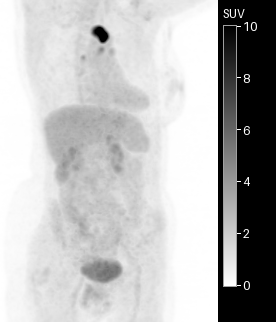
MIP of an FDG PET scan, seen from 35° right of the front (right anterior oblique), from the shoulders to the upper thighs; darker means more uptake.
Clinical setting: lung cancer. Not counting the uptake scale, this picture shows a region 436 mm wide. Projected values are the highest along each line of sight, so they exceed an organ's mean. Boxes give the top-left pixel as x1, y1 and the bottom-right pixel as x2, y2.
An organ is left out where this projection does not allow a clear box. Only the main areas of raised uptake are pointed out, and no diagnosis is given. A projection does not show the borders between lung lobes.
Visible uptake, head to foot:
- Heart: x1=85 y1=71 x2=152 y2=112; SUV up to 2.9 here
- Liver: x1=42 y1=104 x2=139 y2=175; around SUV 2.9 as projected
- Spleen: x1=109 y1=113 x2=152 y2=156; around SUV 2.4 as projected
- Left kidney: x1=102 y1=131 x2=129 y2=178; SUV up to 4.4 here
- Right kidney: x1=52 y1=148 x2=82 y2=184; SUV up to 4.3 here
- Bladder: x1=79 y1=258 x2=123 y2=285; SUV up to 5.7 here
There is a focus of increased uptake in the left lung field, in or next to the upper lobe of the left lung (peak above the display maximum of SUV 10), at x1=90 y1=25 x2=109 y2=42.